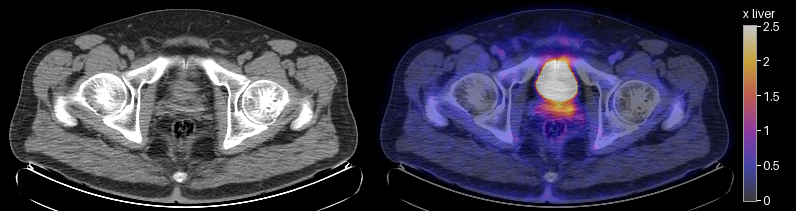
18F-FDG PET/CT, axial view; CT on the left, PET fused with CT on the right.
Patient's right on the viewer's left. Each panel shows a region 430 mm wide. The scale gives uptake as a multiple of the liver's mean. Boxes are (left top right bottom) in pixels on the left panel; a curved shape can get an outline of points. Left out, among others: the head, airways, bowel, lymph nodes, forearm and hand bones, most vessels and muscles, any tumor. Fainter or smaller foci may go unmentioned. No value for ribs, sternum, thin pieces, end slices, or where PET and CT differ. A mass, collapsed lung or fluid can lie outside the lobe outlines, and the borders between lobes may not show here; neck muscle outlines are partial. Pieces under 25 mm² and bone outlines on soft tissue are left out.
Pelvic level.
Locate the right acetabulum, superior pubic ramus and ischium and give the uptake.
Outline 159,58 162,59 160,75 154,81 144,84 139,94 138,127 141,139 137,143 108,126 103,118 122,110 131,102 131,91 124,82 122,73 146,66; mean uptake 0.4 times the liver's.
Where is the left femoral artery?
At (245 52 251 58).
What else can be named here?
Left iliopsoas: (248 52 281 75); mean uptake 0.3 times the liver's
Left femur: (242 80 290 126) and (295 102 310 126); mean uptake 0.1 times the liver's
Right femoral vein: (127 50 134 58)
Left gluteus maximus: (198 123 335 186); mean uptake 0.2 times the liver's
Urinary bladder: (169 63 200 97); peak above 2.5 times the liver's mean, the top of the scale
Right gluteus maximus: (34 121 160 184); mean uptake 0.2 times the liver's
Right iliopsoas: (88 45 120 66); mean uptake 0.4 times the liver's
Coccyx or lowest sacrum: (173 173 185 181)
Right femoral artery: (119 46 126 53)
Right gluteus medius: (33 74 56 116); mean uptake 0.3 times the liver's
Left femoral vein: (237 55 245 64)
Left hip bone around the acetabulum: outline 212,63 250,81 236,100 237,109 266,125 264,130 226,149 223,148 223,143 228,128 228,92 224,86 213,81 210,69; mean uptake 0.4 times the liver's
Right femur: (56 73 126 124); mean uptake 0.2 times the liver's